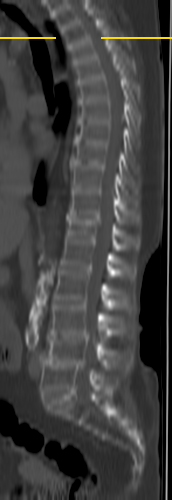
The yellow line on this side view shows where the following axial slice lies.
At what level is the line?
The slice is at T3.
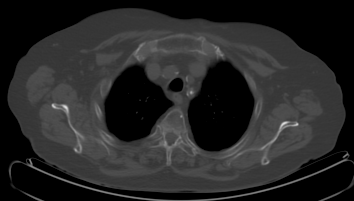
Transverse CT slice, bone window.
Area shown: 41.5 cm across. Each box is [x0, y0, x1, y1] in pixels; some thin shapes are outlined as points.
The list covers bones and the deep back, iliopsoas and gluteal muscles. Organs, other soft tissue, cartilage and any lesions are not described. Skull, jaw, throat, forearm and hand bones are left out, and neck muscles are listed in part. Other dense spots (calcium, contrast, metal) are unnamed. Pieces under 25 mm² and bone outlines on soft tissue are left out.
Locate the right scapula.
Outline 53,103 66,104 72,125 85,136 101,138 108,149 95,140 86,139 81,143 81,151 76,151 74,148 76,136 67,115 61,109 53,108.
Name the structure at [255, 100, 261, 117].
Left 3rd rib.
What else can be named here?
Left 4th rib: [217, 136, 247, 158] and [184, 133, 198, 152]
Sternum: [154, 33, 205, 53]
Right 1st rib: [126, 53, 142, 65]
Part of T4: [147, 131, 166, 147] and [173, 136, 193, 155]
Right 3rd rib: [95, 104, 101, 119]
T3 vertebra: [161, 109, 185, 133] and [165, 145, 174, 164]
Left deep back muscles: [172, 150, 192, 164]
Left scapula: outline 283,121 295,121 297,125 287,126 280,132 268,150 267,163 262,163 262,152 259,150 246,151 232,158 246,148 265,144 273,137
Right 4th rib: [101, 131, 114, 145] and [151, 127, 159, 137]
Right 2nd rib: [100, 82, 109, 96]
Left 2nd rib: [245, 73, 255, 90]
Right deep back muscles: [139, 148, 164, 164]